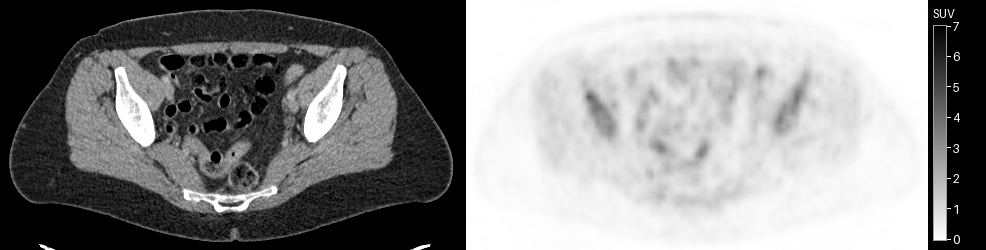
[18F]FDG PET/CT, axial view; left: CT; right: PET, darker meaning more uptake.
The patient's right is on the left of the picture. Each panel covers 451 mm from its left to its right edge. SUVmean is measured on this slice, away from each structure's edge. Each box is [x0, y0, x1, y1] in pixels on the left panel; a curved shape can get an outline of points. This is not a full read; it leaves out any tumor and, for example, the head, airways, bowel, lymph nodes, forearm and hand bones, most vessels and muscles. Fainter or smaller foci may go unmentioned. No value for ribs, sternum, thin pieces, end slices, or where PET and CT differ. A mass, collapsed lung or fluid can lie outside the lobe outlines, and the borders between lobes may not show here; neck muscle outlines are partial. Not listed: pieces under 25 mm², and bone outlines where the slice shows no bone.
The slice passes through the pelvis.
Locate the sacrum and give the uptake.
Outline 271,186 275,186 275,193 256,196 247,203 246,209 231,209 236,203 227,202 224,205 227,209 219,212 212,202 206,199 193,201 185,198 183,193 183,190 189,190 200,194 241,196; SUVmean 1.4.
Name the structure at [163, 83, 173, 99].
Right external iliac vein.
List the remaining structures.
Left ilium: [305, 65, 346, 141]; SUVmean 2.5
Right gluteus minimus: outline 99,68 109,74 113,107 125,132 108,118 94,90 94,73; SUVmean 0.8
Right iliopsoas: [110, 54, 162, 105]; SUVmean 1.1
Right external iliac artery: [162, 77, 168, 82]
Left gluteus medius: [328, 66, 393, 145]; SUVmean 0.8
Right gluteus medius: [68, 71, 132, 150]; SUVmean 1.1
Right gluteus maximus: outline 73,134 155,166 178,186 184,202 174,204 132,179 80,164 71,150; SUVmean 0.8
Left iliopsoas: outline 342,49 352,53 349,61 333,68 326,84 309,102 300,101 296,93 300,79; SUVmean 0.8
Left external iliac artery: [287, 86, 295, 98]
Left external iliac vein: [287, 97, 298, 112]
Right ilium: [116, 68, 153, 145]; SUVmean 2.7
Left gluteus minimus: outline 357,66 363,69 358,102 343,125 336,130 334,128 348,96 348,77; SUVmean 0.9
Left gluteus maximus: [280, 137, 390, 198]; SUVmean 0.6